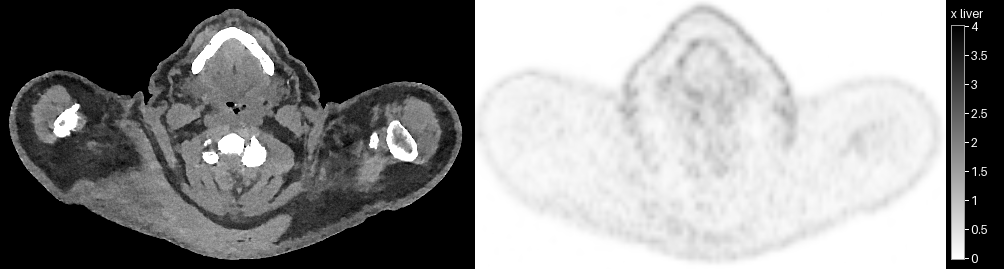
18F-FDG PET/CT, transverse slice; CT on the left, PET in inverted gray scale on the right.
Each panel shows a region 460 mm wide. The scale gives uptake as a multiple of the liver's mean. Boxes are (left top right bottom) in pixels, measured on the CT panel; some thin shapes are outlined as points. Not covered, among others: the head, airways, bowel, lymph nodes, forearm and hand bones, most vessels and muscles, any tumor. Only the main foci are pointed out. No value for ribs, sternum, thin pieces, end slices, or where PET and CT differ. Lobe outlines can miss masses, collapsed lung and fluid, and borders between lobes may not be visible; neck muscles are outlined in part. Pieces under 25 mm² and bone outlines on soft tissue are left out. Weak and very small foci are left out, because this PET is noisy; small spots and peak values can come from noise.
Level of the middle cervical spine.
Outlined structures:
- Left clavicle: (369 131 378 149)
- Left scapula: (387 122 417 164); about 0.4 x liver
- Right scapula: (52 103 80 142); about 0.2 x liver
- Cervical vertebrae (parts of two levels): (218 134 243 153) and (243 145 265 165) and (203 151 217 161) and (207 159 214 162); about 0.5 x liver